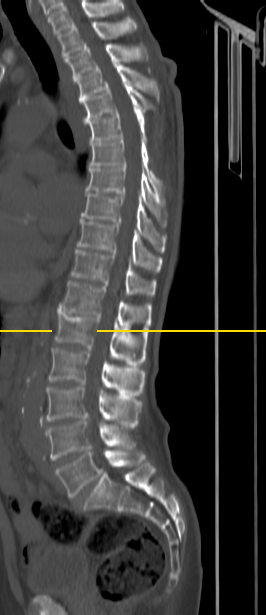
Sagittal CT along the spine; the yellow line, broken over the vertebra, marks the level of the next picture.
Level: L1.
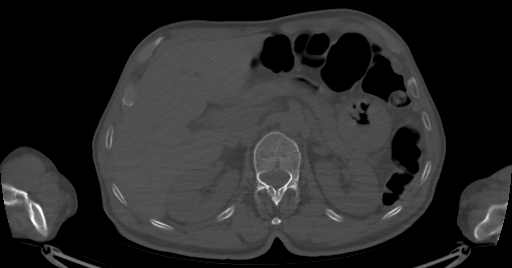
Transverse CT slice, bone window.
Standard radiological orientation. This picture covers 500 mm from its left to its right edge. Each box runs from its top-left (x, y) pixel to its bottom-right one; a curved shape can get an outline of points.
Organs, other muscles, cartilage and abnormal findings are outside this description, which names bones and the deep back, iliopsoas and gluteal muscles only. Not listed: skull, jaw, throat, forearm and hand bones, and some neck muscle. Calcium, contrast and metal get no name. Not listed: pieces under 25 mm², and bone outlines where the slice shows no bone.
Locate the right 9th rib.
At (106, 126) to (112, 148).
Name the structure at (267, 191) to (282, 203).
Part of T12.
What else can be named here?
Right humerus: (3, 183) to (47, 235)
Left 10th rib: (421, 162) to (430, 183)
L1 vertebra: (254, 131) to (300, 201) and (272, 218) to (279, 223)
Left humerus: (475, 204) to (505, 238)
Left deep back muscles: (283, 198) to (356, 241)
Left 8th rib: (409, 81) to (418, 97)
Right 10th rib: (112, 184) to (125, 204)
Right 12th rib: (217, 206) to (234, 220)
Right 11th rib: (151, 220) to (172, 229)
Right 8th rib: (123, 101) to (130, 106)
Right psoas: (244, 169) to (250, 178)
Left 9th rib: (423, 112) to (430, 129)
Left 11th rib: (382, 206) to (401, 218)
Left 12th rib: (325, 209) to (341, 221)
Right deep back muscles: (195, 202) to (268, 243)